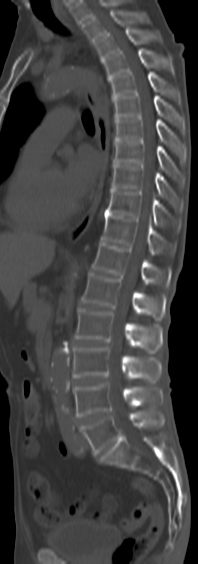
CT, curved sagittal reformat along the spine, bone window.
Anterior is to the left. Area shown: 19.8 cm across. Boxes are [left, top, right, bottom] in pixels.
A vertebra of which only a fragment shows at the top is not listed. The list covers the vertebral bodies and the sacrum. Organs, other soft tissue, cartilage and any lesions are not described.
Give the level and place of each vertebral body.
T1: [71, 3, 89, 21]. The T2 vertebra is at [84, 20, 103, 39]. T3: [97, 37, 116, 56]. The T4 vertebra is at [104, 54, 128, 76]. T5: [112, 75, 136, 95]. The T6 vertebra is at [115, 96, 139, 116]. The T7 vertebra is at [117, 120, 142, 140]. T8 at [115, 144, 142, 163]. T9: [112, 168, 142, 188]. The T10 vertebra is at [109, 192, 141, 215]. T11: [103, 216, 137, 244]. The T12 vertebra is at [95, 245, 129, 273]. L1 at [83, 275, 120, 305]. The L2 vertebra is at [76, 309, 113, 338]. L3: [73, 348, 108, 376]. L4: [73, 384, 109, 415]. L5 at [82, 417, 117, 448]. Sacrum and coccyx at [99, 435, 184, 551].